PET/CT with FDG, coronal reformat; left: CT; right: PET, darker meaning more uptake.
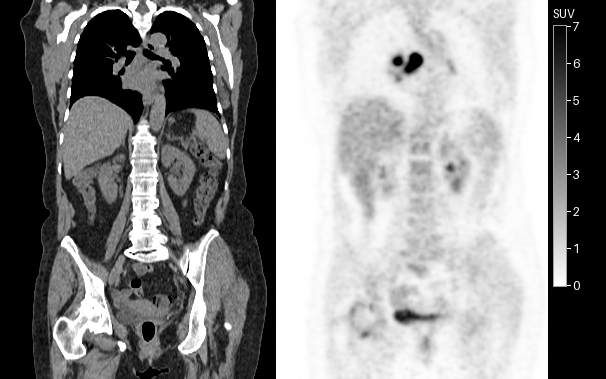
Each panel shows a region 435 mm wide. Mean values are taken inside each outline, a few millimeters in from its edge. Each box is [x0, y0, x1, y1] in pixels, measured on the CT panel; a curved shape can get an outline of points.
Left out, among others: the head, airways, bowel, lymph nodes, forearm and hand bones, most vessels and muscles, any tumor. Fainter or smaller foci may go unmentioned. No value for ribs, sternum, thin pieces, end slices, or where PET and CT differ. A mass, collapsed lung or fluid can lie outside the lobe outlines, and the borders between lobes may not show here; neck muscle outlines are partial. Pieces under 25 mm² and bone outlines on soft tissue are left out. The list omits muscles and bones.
The plane lies in the middle of the trunk.
| Structure | Location | Uptake |
|---|---|---|
| left adrenal | [167, 133, 170, 138] | - |
| right adrenal | [118, 135, 124, 147] | - |
| bladder | [118, 304, 135, 310] | SUV up to 4.8 here |
| left kidney | [161, 144, 195, 194] | mean SUV 2.2 |
| right kidney | [98, 161, 117, 204] and [112, 154, 124, 162] | mean SUV 2.0 |
| liver | [62, 96, 131, 179] | mean SUV 2.1 |
| lower lobe of the left lung | [164, 66, 218, 115] and [162, 68, 168, 70] | mean SUV 0.5 |
| lower lobe of the right lung | [70, 79, 141, 121] | mean SUV 0.5 |
| middle lobe of the right lung | [72, 68, 119, 82] | mean SUV 0.4 |
| upper lobe of the left lung | [150, 11, 208, 72] and [169, 68, 172, 70] | mean SUV 0.4 |
| upper lobe of the right lung | [73, 9, 139, 72] | mean SUV 0.4 |
| pancreas | [182, 141, 187, 147] | - |
| spleen | [189, 109, 226, 158] | mean SUV 1.7 |
| left atrium | [129, 69, 154, 91] | mean SUV 0.9 |
| aorta | [150, 92, 165, 130] and [150, 34, 166, 46] | mean SUV 1.4 |
| right iliac vein | [108, 255, 123, 284] | mean SUV 1.1 |
| pulmonary artery | outline 158,51 166,51 170,54 172,58 176,58 179,62 178,67 174,65 170,57 162,57 161,55 158,55 and [117, 66, 121, 68] | - |
On PET there is increased uptake at [171, 165, 176, 170], in or next to the left kidney (SUV up to 5.4 here).
There is a focus of increased uptake in the chest, right of the midline, next to the upper lobe of the right lung and the left atrium (peak above the display maximum of SUV 7), at [115, 53, 147, 74]. A focus of increased uptake lies in the chest, right of the midline, next to the middle lobe of the right lung and the lower lobe of the right lung, at [119, 73, 124, 82]; SUV up to 4.0 here.
There is increased uptake at [119, 310, 159, 322] (SUV up to 6.6 here).